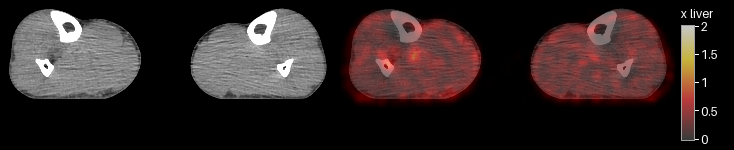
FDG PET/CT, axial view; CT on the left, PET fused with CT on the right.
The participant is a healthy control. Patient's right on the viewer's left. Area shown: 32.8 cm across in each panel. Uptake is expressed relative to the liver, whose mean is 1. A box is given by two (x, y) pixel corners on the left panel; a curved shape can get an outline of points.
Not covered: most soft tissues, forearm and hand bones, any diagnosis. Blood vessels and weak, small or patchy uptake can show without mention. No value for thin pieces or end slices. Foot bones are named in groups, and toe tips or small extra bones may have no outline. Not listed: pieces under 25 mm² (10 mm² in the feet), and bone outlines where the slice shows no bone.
The slice passes through the lower legs.
Left fibula: (277, 59)-(292, 76). Right fibula: (36, 59)-(53, 76). Left tibia (247, 11)-(276, 45): about 0.2 x liver. Right tibia (51, 11)-(81, 42): about 0.2 x liver.
Focal uptake in the right fibula, at (45, 61)-(49, 66): up to 0.9 x liver. A blood vessel, other physiologic uptake, inflammation or a lesion can look like this.